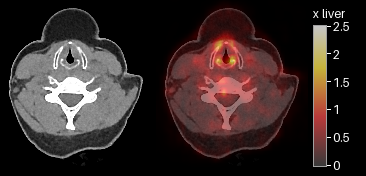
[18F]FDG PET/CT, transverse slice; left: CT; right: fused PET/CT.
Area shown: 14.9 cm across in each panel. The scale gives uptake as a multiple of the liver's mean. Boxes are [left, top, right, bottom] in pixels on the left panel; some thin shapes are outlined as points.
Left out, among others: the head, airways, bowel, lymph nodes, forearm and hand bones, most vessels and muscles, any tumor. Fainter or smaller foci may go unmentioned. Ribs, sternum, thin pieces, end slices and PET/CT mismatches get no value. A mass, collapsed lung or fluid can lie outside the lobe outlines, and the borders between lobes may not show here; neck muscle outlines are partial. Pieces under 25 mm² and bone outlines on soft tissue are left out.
Level of the lower cervical spine.
Anatomy and uptake:
- Left deep back muscles (part): [77, 107, 99, 127]; mean uptake 0.2 times the liver's
- Right deep back muscles (part): [40, 111, 59, 126]
- Cervical vertebra: outline 49,77 58,83 69,77 83,83 94,78 94,82 85,88 91,92 100,87 100,91 92,93 97,99 81,106 72,116 72,128 61,107 44,99 55,94 55,83 47,88; mean uptake 0.7 times the liver's